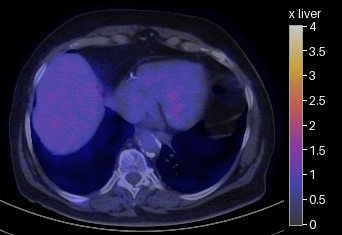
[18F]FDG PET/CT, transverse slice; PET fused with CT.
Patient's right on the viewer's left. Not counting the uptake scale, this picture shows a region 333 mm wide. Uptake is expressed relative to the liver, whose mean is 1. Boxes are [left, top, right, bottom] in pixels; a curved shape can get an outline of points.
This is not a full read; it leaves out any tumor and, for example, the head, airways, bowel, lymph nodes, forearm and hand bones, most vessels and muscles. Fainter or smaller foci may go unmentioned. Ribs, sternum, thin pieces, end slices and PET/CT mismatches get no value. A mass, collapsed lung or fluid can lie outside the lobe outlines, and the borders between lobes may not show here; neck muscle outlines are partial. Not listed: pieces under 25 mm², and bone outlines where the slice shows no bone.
Lower chest and upper abdomen.
The liver is at [33, 53, 102, 153], here 1.0 times the whole liver's mean. Left lower lobe [156, 113, 246, 192]: mean uptake 0.3 times the liver's. Right lower lobe, [32, 109, 133, 193], mean uptake 0.5 times the liver's. Myocardium, [158, 67, 208, 128], mean uptake 0.7 times the liver's. The right atrium is at [108, 77, 153, 119], mean uptake 0.7 times the liver's. Left ventricle at [166, 85, 196, 119]. Right ventricle, [135, 59, 198, 100], mean uptake 0.8 times the liver's. The aorta is at [137, 131, 160, 154], mean uptake 0.8 times the liver's. Inferior vena cava at [125, 116, 142, 121]. The left deep back muscles are at [138, 190, 175, 208], mean uptake 0.3 times the liver's. The right deep back muscles are at [93, 190, 129, 210], mean uptake 0.4 times the liver's. The vertebrae (parts of two levels) are at [118, 150, 154, 189] and [126, 186, 139, 196], mean uptake 0.7 times the liver's. Right ribs: [34, 64, 45, 84] and [25, 115, 32, 155] and [99, 172, 119, 193] and [61, 192, 87, 201]. Left ribs: [220, 57, 231, 66] and [246, 87, 252, 108] and [242, 128, 249, 148] and [147, 169, 163, 188] and [179, 185, 217, 199].